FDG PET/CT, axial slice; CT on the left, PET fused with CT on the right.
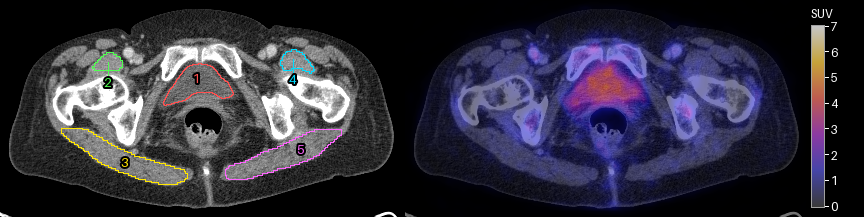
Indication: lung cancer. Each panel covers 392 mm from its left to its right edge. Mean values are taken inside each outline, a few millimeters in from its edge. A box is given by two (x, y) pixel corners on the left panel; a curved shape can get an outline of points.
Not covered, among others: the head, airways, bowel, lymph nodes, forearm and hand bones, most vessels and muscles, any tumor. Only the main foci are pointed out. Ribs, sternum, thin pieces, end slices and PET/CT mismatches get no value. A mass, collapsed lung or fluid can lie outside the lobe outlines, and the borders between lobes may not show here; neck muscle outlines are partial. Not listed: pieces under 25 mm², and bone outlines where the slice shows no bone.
The slice passes through the pelvis.
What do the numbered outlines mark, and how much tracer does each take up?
1: urinary bladder, peak SUV 4.6 in this picture
2: right iliopsoas, SUVmean 0.7
3: right gluteus maximus, SUVmean 0.6
4: left iliopsoas, SUVmean 0.8
5: left gluteus maximus, SUVmean 0.6
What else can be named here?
Left femoral artery: (268, 45)-(276, 55)
Right femoral artery: (123, 48)-(133, 58)
Left femoral vein: (258, 49)-(267, 58)
Right femoral vein: (134, 54)-(140, 62)
Left ischium: (261, 96)-(293, 139); SUVmean 1.5
Left pubic bone: (201, 43)-(240, 78); SUVmean 1.4
Right acetabulum and ischium: (108, 96)-(142, 144); SUVmean 1.4
Right pubic bone: (160, 46)-(196, 79); SUVmean 1.8
Coccyx or lowest sacrum: (205, 168)-(208, 175)
Left femur: (282, 73)-(349, 122); SUVmean 0.6
Right femur: (53, 74)-(128, 124); SUVmean 0.6